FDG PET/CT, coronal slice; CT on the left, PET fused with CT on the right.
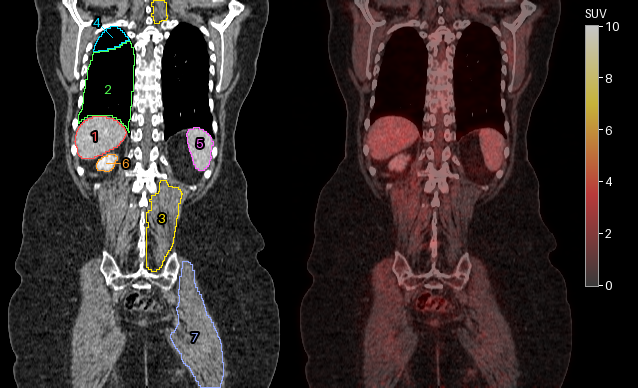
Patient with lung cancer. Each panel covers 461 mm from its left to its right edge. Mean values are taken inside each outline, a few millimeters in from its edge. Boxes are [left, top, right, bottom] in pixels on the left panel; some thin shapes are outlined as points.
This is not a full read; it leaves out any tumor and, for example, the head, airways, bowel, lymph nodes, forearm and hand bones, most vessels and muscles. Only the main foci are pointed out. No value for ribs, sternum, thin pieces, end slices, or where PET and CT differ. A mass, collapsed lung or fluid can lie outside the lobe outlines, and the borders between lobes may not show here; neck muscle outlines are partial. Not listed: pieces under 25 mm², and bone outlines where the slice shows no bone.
The plane lies in the back part of the trunk.
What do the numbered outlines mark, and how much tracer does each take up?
1: liver, mean SUV 2.3
2: lower lobe of the right lung, mean SUV 0.5, well below the liver
3: left paraspinal muscles, mean SUV 0.7
4: upper lobe of the right lung, mean SUV 0.5, well below the liver
5: spleen, mean SUV 2.1, similar to the liver
6: right kidney, mean SUV 2.0, similar to the liver
7: left gluteus maximus, mean SUV 0.8
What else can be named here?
Lower lobe of the left lung: [162, 39, 211, 138]; mean SUV 0.5, well below the liver
Upper lobe of the left lung: [167, 22, 206, 51]; mean SUV 0.5, well below the liver
Right paraspinal muscles: [102, 189, 138, 271] and [128, 0, 145, 29]; mean SUV 1.0
Right gluteus maximus: [71, 257, 121, 387]; mean SUV 1.0
Left iliac bone: [164, 251, 178, 280]; mean SUV 1.0
Right iliac bone: [99, 251, 117, 280]; mean SUV 1.3
Sacrum: [109, 261, 173, 290]; mean SUV 1.0
Left scapula: outline 231,0 239,2 242,10 231,19 222,32 222,72 219,89 217,89 217,84 220,80 221,37 218,30 213,27 212,22 220,22 225,18 229,12 229,2; mean SUV 0.7
Right scapula: outline 63,0 75,0 76,12 82,21 89,21 90,19 91,21 92,19 92,23 83,27 80,32 76,54 77,78 74,76 74,62 79,28 70,11 64,5; mean SUV 0.8
Vertebrae (parts of 17 levels): [146, 6, 150, 12] and [146, 17, 152, 23] and [160, 21, 167, 29] and [131, 22, 135, 29] and [141, 26, 159, 35] and [136, 34, 147, 42] and [153, 34, 161, 42] and [141, 43, 145, 57] and [153, 47, 157, 59] and [136, 60, 156, 74] and [135, 73, 156, 87] and [136, 88, 156, 100] and [136, 101, 157, 113] and [137, 114, 143, 126] and [151, 116, 156, 126] and [135, 129, 141, 140] and [153, 129, 157, 141] and [134, 148, 140, 156] and [151, 148, 158, 158] and [127, 163, 166, 190] and [132, 182, 135, 192] and [153, 182, 155, 192] and [139, 191, 147, 205] and [130, 202, 131, 207] and [139, 212, 144, 230] and [139, 229, 143, 245] and [139, 246, 144, 256]; mean SUV 1.4
Right ribs: [115, 21, 126, 25] and [95, 24, 106, 33] and [128, 30, 134, 38] and [85, 43, 91, 51] and [134, 43, 139, 51] and [136, 54, 139, 63] and [83, 56, 86, 63] and [81, 66, 86, 76] and [135, 69, 136, 74] and [80, 81, 84, 89] and [133, 96, 136, 106] and [78, 97, 81, 108] and [132, 112, 136, 121] and [73, 120, 76, 130] and [131, 131, 134, 140] and [71, 146, 74, 155] and [127, 150, 132, 158] and [77, 167, 82, 175] and [94, 184, 98, 188]
Left ribs: [169, 21, 176, 27] and [201, 28, 208, 35] and [164, 32, 168, 38] and [210, 43, 213, 50] and [159, 45, 162, 53] and [211, 54, 214, 61] and [157, 56, 160, 66] and [210, 66, 213, 74] and [157, 69, 159, 78] and [209, 81, 211, 91] and [157, 96, 161, 106] and [210, 99, 213, 110] and [158, 112, 162, 121] and [212, 122, 216, 132] and [159, 131, 163, 140] and [212, 148, 216, 156] and [160, 156, 166, 164] and [205, 171, 210, 177] and [191, 187, 195, 190]